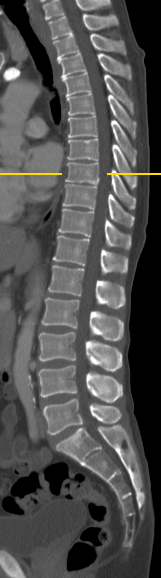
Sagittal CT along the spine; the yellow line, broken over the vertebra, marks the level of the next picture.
The slice is at T9.
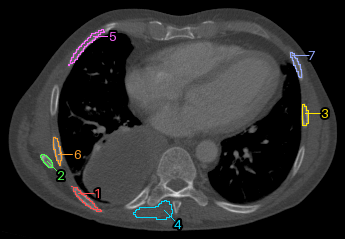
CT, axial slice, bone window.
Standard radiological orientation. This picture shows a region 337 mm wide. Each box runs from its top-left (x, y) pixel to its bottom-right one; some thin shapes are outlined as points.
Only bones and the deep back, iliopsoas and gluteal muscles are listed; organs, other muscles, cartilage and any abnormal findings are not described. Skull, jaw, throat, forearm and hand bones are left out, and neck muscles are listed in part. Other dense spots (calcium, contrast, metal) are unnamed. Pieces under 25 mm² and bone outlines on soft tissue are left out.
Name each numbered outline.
1: right 8th rib
2: right scapula
3: left 7th rib
4: right deep back muscles
5: right 5th rib
6: right 7th rib
7: left 6th rib
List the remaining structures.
Part of T8: (173, 201) to (180, 213)
T9 vertebra: (147, 147) to (206, 205)
Left 5th rib: (261, 29) to (266, 36)
Left 8th rib: (293, 146) to (304, 174)
Left 9th rib: (213, 199) to (260, 213)
Right 6th rib: (50, 84) to (58, 114)
Right 9th rib: (125, 176) to (156, 208)
Sternum: (161, 26) to (194, 39)
Left deep back muscles: (181, 200) to (223, 220)